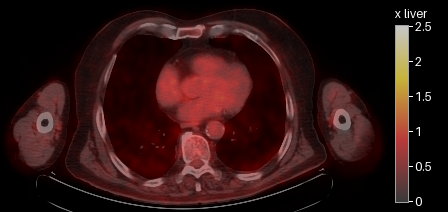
PET/CT with FDG, axial slice; fused image.
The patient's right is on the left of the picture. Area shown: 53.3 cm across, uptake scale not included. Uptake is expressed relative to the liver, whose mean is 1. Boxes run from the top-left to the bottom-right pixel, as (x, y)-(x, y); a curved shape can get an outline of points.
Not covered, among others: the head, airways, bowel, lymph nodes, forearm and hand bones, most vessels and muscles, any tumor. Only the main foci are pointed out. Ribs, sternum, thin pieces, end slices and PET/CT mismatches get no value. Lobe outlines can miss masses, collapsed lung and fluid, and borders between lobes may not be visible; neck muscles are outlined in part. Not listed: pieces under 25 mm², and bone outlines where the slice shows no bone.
Chest.
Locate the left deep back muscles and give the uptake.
At (202, 175)-(234, 190); mean uptake 0.3 times the liver's.
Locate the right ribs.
At (104, 59)-(114, 82) and (97, 109)-(105, 138) and (112, 156)-(131, 177) and (143, 179)-(161, 186).
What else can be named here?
Vertebrae (parts of two levels): outline (188, 133) (202, 137) (206, 141) (209, 155) (207, 164) (213, 170) (220, 172) (219, 178) (206, 171) (197, 177) (186, 173) (181, 181) (176, 181) (176, 176) (186, 166) (199, 169) (204, 164) (199, 158) (185, 162) (182, 138) and (196, 183)-(199, 190)
Left ribs: outline (256, 37) (272, 51) (278, 60) (278, 64) (259, 44) (253, 40) and (286, 95)-(292, 118) and (278, 134)-(290, 160) and (236, 173)-(260, 180)
Left ventricle: (197, 69)-(244, 108); mean uptake 0.8 times the liver's
Left humerus: (334, 109)-(349, 129); mean uptake 0.2 times the liver's
Aorta: (205, 121)-(224, 138) and (182, 80)-(194, 95); mean uptake 0.7 times the liver's
Right deep back muscles: (165, 176)-(193, 192); mean uptake 0.4 times the liver's
Right lower lobe: (104, 90)-(179, 178); mean uptake 0.3 times the liver's
Right ventricle: (182, 52)-(226, 77); mean uptake 0.6 times the liver's
Right humerus: (37, 112)-(52, 132); mean uptake 0.1 times the liver's
Myocardium: outline (226, 62) (243, 63) (248, 68) (253, 81) (247, 102) (235, 113) (226, 113) (223, 108) (233, 105) (241, 97) (245, 87) (241, 72) (232, 68) (213, 81) (201, 79); mean uptake 0.6 times the liver's
Left upper lobe: outline (230, 36) (247, 38) (266, 51) (278, 71) (280, 83) (269, 84) (253, 93) (254, 77) (246, 61) (234, 48) (216, 45) (211, 41); mean uptake 0.2 times the liver's
Left lower lobe: (217, 84)-(284, 170); mean uptake 0.3 times the liver's
Left atrium: (178, 96)-(221, 121); mean uptake 0.8 times the liver's
Right middle lobe: (105, 36)-(180, 102); mean uptake 0.2 times the liver's
Right atrium: (153, 64)-(180, 107); mean uptake 0.8 times the liver's
Sternum: (175, 26)-(202, 38)